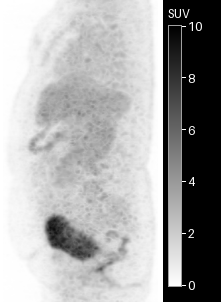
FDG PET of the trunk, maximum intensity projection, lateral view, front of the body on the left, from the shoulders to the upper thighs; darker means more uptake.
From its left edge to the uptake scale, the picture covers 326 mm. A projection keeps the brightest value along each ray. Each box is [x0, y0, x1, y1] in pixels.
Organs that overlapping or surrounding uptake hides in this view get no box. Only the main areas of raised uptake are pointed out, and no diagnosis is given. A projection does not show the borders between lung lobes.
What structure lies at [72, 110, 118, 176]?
Kidney region, peak SUV 4.7 in this picture.
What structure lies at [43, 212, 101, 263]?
Urinary bladder, peak SUV 9.5 in this picture.
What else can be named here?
Liver: [33, 68, 132, 138]; projected value about SUV 3.1
Further areas of uptake project over the abdomen or pelvis at [94, 257, 113, 272]; peak SUV 6.5 in this picture.